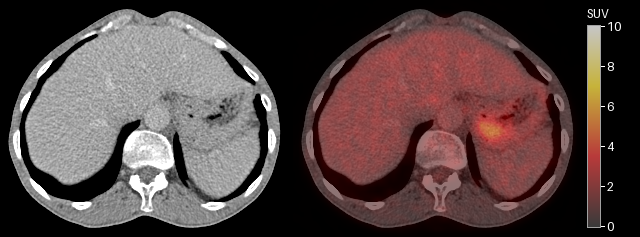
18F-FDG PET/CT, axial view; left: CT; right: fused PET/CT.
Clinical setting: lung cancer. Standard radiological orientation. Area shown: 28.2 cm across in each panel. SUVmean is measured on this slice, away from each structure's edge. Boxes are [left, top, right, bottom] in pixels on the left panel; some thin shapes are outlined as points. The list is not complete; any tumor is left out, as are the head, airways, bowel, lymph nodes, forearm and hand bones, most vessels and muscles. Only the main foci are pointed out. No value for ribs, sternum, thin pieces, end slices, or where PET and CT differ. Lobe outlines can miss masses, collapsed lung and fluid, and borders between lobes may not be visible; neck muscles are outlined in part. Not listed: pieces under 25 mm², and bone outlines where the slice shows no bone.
Lower chest and upper abdomen.
[{"structure": "liver", "location": "[26, 26, 243, 184]", "uptake": "SUVmean 2.0"}, {"structure": "left lower lobe", "location": "outline 256,95 259,95 265,108 265,158 259,174 248,187 229,198 246,182 261,158 263,123 256,108 and [173, 137, 185, 176] and [224, 52, 251, 79]"}, {"structure": "right lower lobe", "location": "outline 78,43 80,43 80,44 77,47 73,48 71,51 69,51 66,54 66,56 61,60 60,64 41,82 40,87 38,88 37,93 34,95 34,98 29,103 28,108 26,109 25,116 23,117 23,121 21,122 21,133 23,134 23,142 25,143 26,156 28,157 29,162 31,163 32,167 37,169 38,171 43,172 44,174 48,175 56,183 58,183 59,185 62,186 74,186 78,185 79,183 86,182 87,180 91,179 96,174 98,174 103,169 106,168 106,166 109,164 110,160 112,159 113,154 115,153 116,145 118,144 119,135 121,134 123,129 127,125 131,125 132,123 137,122 137,125 126,135 125,141 123,142 122,158 120,159 120,165 118,166 117,174 115,175 114,181 105,190 101,191 100,193 96,193 91,198 83,199 82,201 76,201 75,199 70,199 69,198 61,198 60,196 56,196 55,194 52,194 49,191 47,191 45,188 42,187 38,182 36,182 32,178 32,175 30,174 29,168 27,167 26,162 24,161 24,157 22,156 21,153 21,122 22,121 22,115 24,114 24,109 26,108 27,103 29,102 30,95 33,93 33,91 36,88 36,86 38,85 39,79 41,78 41,75 52,65 52,63 55,60 57,60 61,55 65,54 66,52 68,52 73,46 77,45", "uptake": "SUVmean 0.6, well below the liver"}, {"structure": "spleen", "location": "[184, 129, 259, 196]", "uptake": "SUVmean 1.7, similar to the liver"}, {"structure": "stomach", "location": "[176, 89, 249, 151]", "uptake": "SUVmean 2.6; within 1 cm of its outline or inside it: peak SUV 5.2 in this picture"}, {"structure": "aorta", "location": "[144, 106, 169, 128]", "uptake": "SUVmean 1.8, similar to the liver"}, {"structure": "inferior vena cava", "location": "[112, 105, 131, 122]", "uptake": "SUVmean 1.4, below the liver"}, {"structure": "left deep back muscles", "location": "[153, 191, 205, 221]", "uptake": "SUVmean 0.7"}, {"structure": "right deep back muscles", "location": "[89, 189, 138, 219]", "uptake": "SUVmean 0.7"}, {"structure": "vertebrae (parts of two levels)", "location": "[124, 131, 172, 170] and [155, 172, 166, 184] and [130, 175, 138, 184] and [132, 182, 165, 210]", "uptake": "SUVmean 1.5"}, {"structure": "right ribs", "location": "[38, 60, 51, 76] and [21, 92, 29, 110] and [13, 131, 20, 156] and [30, 179, 48, 198] and [72, 202, 89, 208]"}, {"structure": "left ribs", "location": "[215, 40, 223, 47] and [244, 66, 257, 79] and [261, 94, 269, 110] and [269, 129, 274, 150] and [246, 175, 262, 194] and [203, 202, 223, 208]"}]